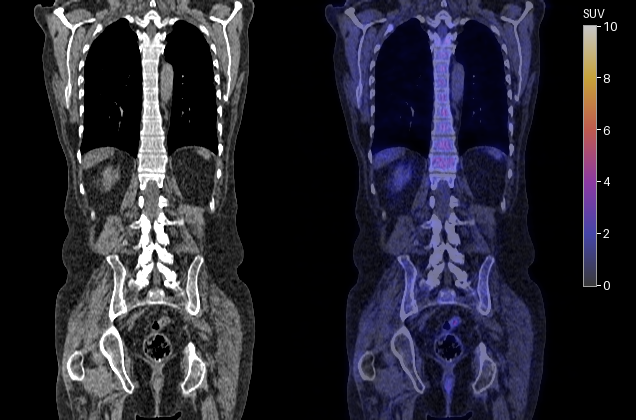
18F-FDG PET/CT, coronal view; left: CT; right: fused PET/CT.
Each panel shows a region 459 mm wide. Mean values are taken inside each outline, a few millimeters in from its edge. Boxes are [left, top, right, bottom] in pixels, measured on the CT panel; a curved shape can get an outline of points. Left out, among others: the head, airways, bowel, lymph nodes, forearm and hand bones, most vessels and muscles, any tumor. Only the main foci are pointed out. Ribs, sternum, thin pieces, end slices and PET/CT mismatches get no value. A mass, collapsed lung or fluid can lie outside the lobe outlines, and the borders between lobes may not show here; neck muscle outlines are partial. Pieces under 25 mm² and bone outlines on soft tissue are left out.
The plane lies in the back part of the trunk.
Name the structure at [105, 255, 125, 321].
Right ilium, SUVmean 1.4.
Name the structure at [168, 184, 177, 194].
Left psoas.
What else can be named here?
Aorta: [159, 62, 173, 104]; SUVmean 1.3
Right deep back muscles: [129, 0, 147, 16]; SUVmean 0.7
Liver: [82, 146, 113, 168]; SUVmean 1.6
Right lower lobe: [80, 64, 140, 156]; SUVmean 0.5
Right femur: [66, 351, 83, 380]; SUVmean 0.4
Left lower lobe: [166, 56, 217, 151]; SUVmean 0.5
Sacrum: [122, 274, 186, 310]; SUVmean 1.2
Right ribs: [126, 15, 133, 21] and [93, 24, 100, 35] and [136, 30, 140, 40] and [83, 45, 87, 53] and [79, 62, 82, 70] and [77, 77, 82, 83] and [79, 90, 82, 98] and [79, 107, 82, 115] and [79, 126, 82, 136] and [77, 152, 79, 162] and [80, 184, 83, 194] and [91, 212, 93, 216]
Right scapula: outline 57,7 61,7 65,20 71,24 83,22 76,26 68,49 70,93 67,106 65,98 65,88 68,83 66,58 71,30 55,14 54,11
Left ilium: [186, 255, 202, 314]; SUVmean 1.4
Left ribs: [169, 19, 176, 23] and [200, 26, 208, 35] and [161, 32, 165, 40] and [211, 45, 215, 53] and [161, 45, 163, 51] and [213, 60, 217, 66] and [214, 75, 218, 83] and [216, 90, 219, 98] and [218, 107, 220, 117] and [218, 124, 221, 134] and [218, 144, 222, 155] and [218, 169, 220, 177] and [210, 201, 213, 209]
Spleen: [197, 148, 210, 158]
Right psoas: [124, 176, 135, 215]; SUVmean 0.8
Left deep back muscles: [172, 229, 194, 252] and [156, 0, 173, 16]; SUVmean 0.8
Left scapula: outline 235,2 239,2 240,8 224,26 230,56 229,87 226,100 224,100 224,94 227,93 229,58 223,26 219,21 212,19 226,21 235,6
Left gluteus medius: [199, 264, 210, 306]; SUVmean 0.7
Right upper lobe: [84, 19, 139, 81]; SUVmean 0.4
Right gluteus medius: outline 101,261 106,261 111,268 109,301 98,318 89,322 79,339 78,348 75,351 69,351 68,330 73,321 76,321 85,312 89,299 89,283; SUVmean 0.8
Left hip bone: [180, 341, 204, 395]; SUVmean 0.7
Right kidney: [101, 167, 118, 190]
Vertebrae (parts of 17 levels): [150, 0, 154, 6] and [144, 11, 159, 20] and [134, 17, 148, 27] and [154, 19, 168, 27] and [141, 34, 160, 48] and [142, 49, 159, 63] and [142, 64, 157, 76] and [143, 77, 156, 89] and [143, 90, 157, 104] and [142, 105, 160, 117] and [140, 118, 162, 134] and [140, 137, 165, 151] and [138, 154, 165, 171] and [138, 174, 163, 188] and [159, 195, 165, 207] and [138, 197, 142, 207] and outline 161,212 168,221 182,219 182,224 177,222 174,224 163,224 163,241 159,243 157,232 154,230 154,221 160,222 158,219 and [130, 214, 150, 243] and [165, 234, 168, 245] and [134, 236, 168, 261] and [122, 240, 126, 243] and [168, 253, 172, 263] and [136, 255, 151, 275] and [157, 262, 170, 275]; SUVmean 2.2
Left gluteus maximus: [211, 285, 242, 408]; SUVmean 0.8
Right gluteus maximus: [69, 311, 80, 327]
Right ilium, acetabulum and ischium: [99, 324, 133, 393]; SUVmean 0.8
Left upper lobe: [164, 21, 210, 61]; SUVmean 0.4